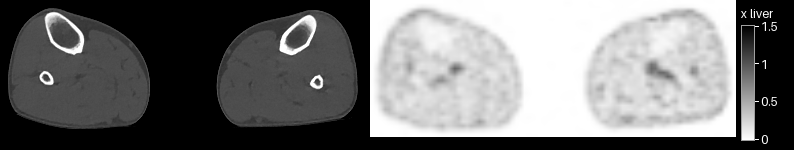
PET/CT with FDG, axial slice (bone window); left: CT; right: PET, darker meaning more uptake.
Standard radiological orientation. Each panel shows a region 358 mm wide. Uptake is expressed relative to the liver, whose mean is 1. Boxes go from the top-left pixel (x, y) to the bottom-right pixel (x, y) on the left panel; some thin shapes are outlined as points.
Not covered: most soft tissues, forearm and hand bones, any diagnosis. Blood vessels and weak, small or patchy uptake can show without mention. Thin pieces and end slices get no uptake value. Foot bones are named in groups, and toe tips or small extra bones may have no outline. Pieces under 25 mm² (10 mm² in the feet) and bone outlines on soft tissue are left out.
Lower legs.
Left fibula at (309, 74) to (324, 89). Right fibula at (39, 70) to (53, 84). Left tibia (279, 13) to (318, 55): mean uptake 0.1 times the liver's. The right tibia is at (44, 11) to (84, 55), mean uptake 0.1 times the liver's.